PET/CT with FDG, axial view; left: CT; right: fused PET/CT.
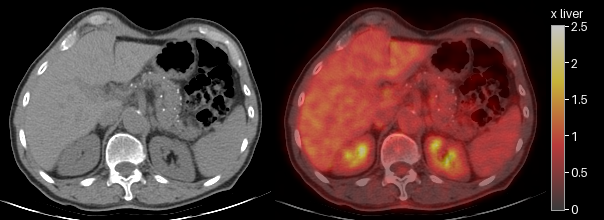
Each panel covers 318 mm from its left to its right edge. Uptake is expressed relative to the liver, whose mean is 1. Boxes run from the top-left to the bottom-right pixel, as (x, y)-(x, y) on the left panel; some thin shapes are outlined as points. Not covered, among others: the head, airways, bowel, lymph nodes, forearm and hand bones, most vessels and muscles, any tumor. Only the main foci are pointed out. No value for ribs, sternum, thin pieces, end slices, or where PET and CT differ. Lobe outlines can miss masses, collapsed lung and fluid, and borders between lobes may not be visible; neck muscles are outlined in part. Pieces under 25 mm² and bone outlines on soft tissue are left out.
The slice passes through the abdomen.
| Structure | Location | Uptake |
|---|---|---|
| left adrenal gland | (154, 122)-(161, 129) | - |
| left kidney | (149, 136)-(194, 179) | mean uptake 1.2 times the liver's |
| right kidney | (58, 135)-(99, 175) | mean uptake 1.2 times the liver's |
| liver | (25, 31)-(161, 170) | here 1.0 times the whole liver's mean |
| pancreas | outline (149, 72) (159, 73) (174, 82) (177, 91) (177, 117) (183, 125) (198, 128) (200, 132) (197, 136) (183, 138) (162, 124) (158, 117) (160, 95) (153, 85) (140, 84) (141, 76) | mean uptake 0.7 times the liver's |
| spleen | (192, 105)-(245, 176) | mean uptake 0.8 times the liver's |
| stomach | (151, 41)-(197, 79) | mean uptake 0.3 times the liver's |
| aorta | (123, 108)-(148, 132) | mean uptake 0.8 times the liver's |
| inferior vena cava | (98, 107)-(120, 125) | mean uptake 0.8 times the liver's |
| portal and splenic vein | (95, 90)-(102, 94) | - |
| left deep back muscles | (134, 180)-(192, 202) | mean uptake 0.3 times the liver's |
| right deep back muscles | (62, 183)-(121, 201) | mean uptake 0.3 times the liver's |
| vertebrae (parts of two levels) | (106, 134)-(141, 185) and (134, 169)-(144, 183) and (114, 176)-(138, 199) | mean uptake 0.8 times the liver's |
| right ribs | (38, 62)-(46, 74) and (23, 92)-(28, 105) and (20, 130)-(24, 146) and (40, 172)-(52, 182) and (80, 179)-(93, 185) | - |
| left ribs | (244, 85)-(249, 95) and (249, 107)-(253, 117) and (241, 139)-(247, 150) and (204, 176)-(219, 185) and (155, 176)-(167, 183) | - |
On PET there is increased uptake at (85, 147)-(89, 155), in or next to the right kidney (peak uptake 2.3 times the liver's mean).